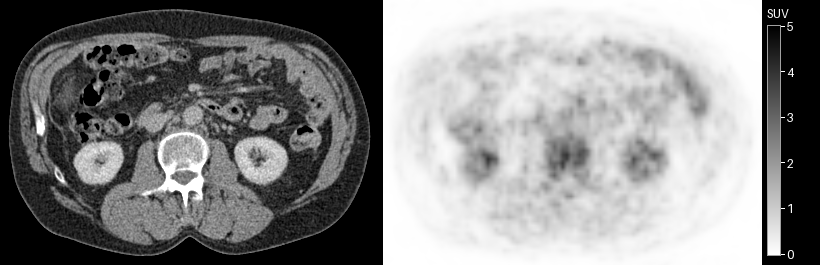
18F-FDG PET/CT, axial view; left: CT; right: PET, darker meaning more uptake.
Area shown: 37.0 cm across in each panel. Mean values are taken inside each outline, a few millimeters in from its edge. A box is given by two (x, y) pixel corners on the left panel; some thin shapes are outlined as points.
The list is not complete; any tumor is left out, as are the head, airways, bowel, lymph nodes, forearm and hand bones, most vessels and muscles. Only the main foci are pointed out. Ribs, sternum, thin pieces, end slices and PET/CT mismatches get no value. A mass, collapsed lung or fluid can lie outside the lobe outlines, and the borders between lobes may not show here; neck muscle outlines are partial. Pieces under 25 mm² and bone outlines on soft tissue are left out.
Abdomen.
Left kidney, (235, 136)-(286, 183), SUVmean 2.0. The right kidney is at (73, 141)-(123, 183), SUVmean 1.9. Aorta, (183, 106)-(203, 125), SUVmean 1.5. Inferior vena cava, (146, 113)-(168, 131), SUVmean 1.6. Left deep back muscles, (193, 190)-(266, 237), SUVmean 0.8. Right deep back muscles, (106, 196)-(182, 240), SUVmean 0.9. Left psoas (209, 141)-(235, 180): SUVmean 0.8. The right psoas is at (133, 144)-(157, 186), SUVmean 1.0. Vertebra, (158, 133)-(209, 175) and outline (167, 178) (181, 186) (186, 186) (193, 179) (200, 178) (202, 179) (200, 194) (190, 189) (186, 193) (186, 205) (183, 193) (179, 189) (172, 191) (158, 189), SUVmean 2.7. Right ribs at (36, 122)-(43, 134) and (55, 167)-(63, 181).